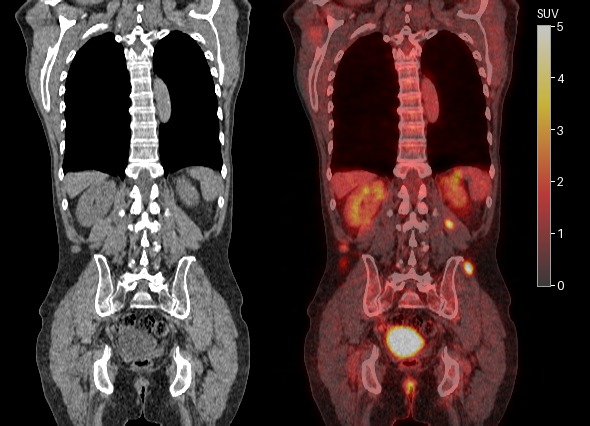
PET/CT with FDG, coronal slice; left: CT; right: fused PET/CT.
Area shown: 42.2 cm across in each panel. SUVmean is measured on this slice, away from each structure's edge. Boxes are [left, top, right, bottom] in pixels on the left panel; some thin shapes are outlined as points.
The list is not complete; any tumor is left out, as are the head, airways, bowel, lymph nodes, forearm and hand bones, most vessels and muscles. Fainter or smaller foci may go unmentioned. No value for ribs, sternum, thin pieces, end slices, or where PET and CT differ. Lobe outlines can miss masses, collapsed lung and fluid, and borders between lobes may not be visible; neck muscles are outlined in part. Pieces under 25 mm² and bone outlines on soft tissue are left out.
The plane lies in the back part of the trunk.
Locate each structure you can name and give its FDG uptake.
| Structure | Location | Uptake |
|---|---|---|
| left kidney | [176, 178, 198, 205] | mean SUV 2.5 |
| right kidney | [76, 180, 115, 226] | mean SUV 2.4 |
| liver | [64, 171, 106, 198] | mean SUV 1.7 |
| lower lobe of the left lung | [152, 49, 221, 175] | mean SUV 0.3 |
| lower lobe of the right lung | [62, 56, 130, 177] | mean SUV 0.3 |
| upper lobe of the left lung | [155, 32, 201, 52] | mean SUV 0.4 |
| upper lobe of the right lung | [64, 34, 123, 98] | mean SUV 0.4 |
| spleen | [188, 167, 221, 200] | mean SUV 1.6 |
| aorta | [152, 75, 171, 123] | mean SUV 1.6 |
| left paraspinal muscles | [152, 218, 183, 264] and [142, 2, 160, 31] | mean SUV 0.7 |
| right paraspinal muscles | [105, 221, 137, 271] and [116, 2, 136, 31] | mean SUV 0.6 |
| left gluteus maximus | [199, 293, 236, 419] | mean SUV 0.6 |
| right gluteus maximus | [49, 289, 84, 419] | mean SUV 0.6 |
| left gluteus medius | [188, 263, 212, 337] | mean SUV 0.7 outside the focus |
| right gluteus medius | [74, 259, 97, 337] | mean SUV 0.7 |
| left iliac bone | [172, 255, 193, 318] | mean SUV 1.2 |
| left ischium | [169, 345, 190, 395] | mean SUV 1.0 |
| right iliac bone | [93, 253, 111, 316] | mean SUV 1.2 |
| right ischium | [93, 345, 112, 393] | mean SUV 1.0 |
| sacrum | [149, 281, 174, 314] and [109, 280, 136, 312] and [130, 291, 154, 307] | mean SUV 1.2 |
| left scapula | outline 213,0 219,0 211,22 215,28 219,57 223,66 220,83 215,32 208,20 193,20 189,12 192,9 194,13 199,15 209,13 | mean SUV 1.0 |
| right scapula | outline 59,15 63,15 66,19 75,19 75,22 63,32 50,68 47,81 48,110 46,110 41,97 41,69 45,63 49,47 53,47 59,38 and [42, 0, 61, 5] | mean SUV 1.0 |
| vertebrae (parts of 17 levels) | [137, 6, 142, 10] and [138, 15, 140, 22] and [118, 24, 120, 27] and [131, 26, 143, 35] and [140, 32, 155, 44] and [123, 36, 134, 44] and [128, 49, 149, 65] and [129, 66, 150, 82] and [130, 81, 151, 95] and [129, 96, 153, 110] and [130, 111, 154, 125] and [131, 126, 157, 142] and [129, 145, 157, 160] and [128, 163, 159, 177] and [151, 184, 157, 196] and [130, 186, 139, 198] and [130, 199, 136, 213] and [138, 201, 139, 213] and [152, 203, 158, 213] and [150, 205, 151, 211] and [164, 208, 168, 215] and [119, 210, 125, 215] and [135, 212, 153, 230] and [154, 220, 159, 230] and [128, 223, 132, 230] and [140, 231, 148, 245] and [155, 244, 160, 250] and [140, 251, 147, 265] and [132, 259, 134, 262] and [127, 268, 158, 282] | mean SUV 1.3 |
| right ribs | outline 96,24 106,24 106,27 104,29 97,29 92,33 88,33 85,37 82,38 84,34 and [115, 36, 121, 42] and [124, 49, 128, 59] and [66, 51, 75, 63] and [60, 71, 65, 80] and [59, 86, 63, 95] and [60, 103, 64, 113] and [60, 120, 64, 130] and [60, 141, 63, 153] and [59, 167, 62, 179] and [126, 169, 128, 175] and [62, 199, 66, 209] | - |
| left ribs | [157, 30, 167, 38] and [192, 34, 204, 44] and [148, 47, 153, 55] and [205, 51, 212, 61] and [211, 68, 216, 76] and [215, 84, 219, 97] and [217, 107, 221, 119] and [219, 133, 223, 144] and [221, 165, 226, 177] and [159, 167, 162, 175] and [218, 197, 223, 207] | - |
A focus of increased uptake lies in the left gluteus medius, at [197, 263, 203, 271]; peak above the display maximum of SUV 5.
Further areas of uptake in the abdomen or pelvis: [120, 328, 153, 356] and [179, 221, 181, 226]; highest among them: peak above the display maximum of SUV 5.